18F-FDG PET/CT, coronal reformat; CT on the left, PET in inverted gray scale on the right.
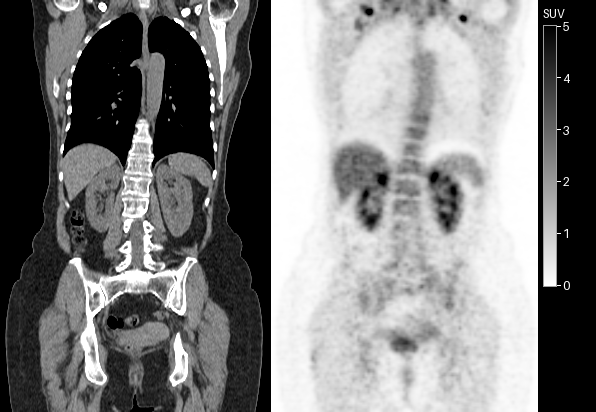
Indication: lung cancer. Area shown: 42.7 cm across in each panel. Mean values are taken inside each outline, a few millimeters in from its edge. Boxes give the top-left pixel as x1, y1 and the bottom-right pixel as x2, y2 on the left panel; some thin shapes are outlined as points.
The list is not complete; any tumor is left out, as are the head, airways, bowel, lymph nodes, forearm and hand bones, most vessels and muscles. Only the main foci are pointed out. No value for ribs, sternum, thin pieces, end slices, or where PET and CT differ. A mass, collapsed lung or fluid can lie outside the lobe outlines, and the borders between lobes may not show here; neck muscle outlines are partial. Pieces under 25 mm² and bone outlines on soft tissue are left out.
The plane lies in the back part of the trunk.
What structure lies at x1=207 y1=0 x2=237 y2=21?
Left humerus, SUVmean 0.5.
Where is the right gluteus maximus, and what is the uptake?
At x1=40 y1=307 x2=67 y2=411; SUVmean 0.8.
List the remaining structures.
Vertebrae (parts of 10 levels): x1=138 y1=0 x2=149 y2=6 and x1=138 y1=118 x2=145 y2=123 and x1=133 y1=124 x2=150 y2=141 and x1=129 y1=140 x2=153 y2=156 and x1=125 y1=157 x2=151 y2=175 and x1=121 y1=176 x2=150 y2=196 and x1=122 y1=199 x2=147 y2=216 and x1=123 y1=219 x2=129 y2=231 and x1=144 y1=221 x2=154 y2=231 and x1=144 y1=234 x2=161 y2=252 and x1=118 y1=240 x2=131 y2=252 and x1=115 y1=255 x2=129 y2=271 and x1=144 y1=255 x2=164 y2=271 and x1=126 y1=272 x2=139 y2=272; SUVmean 2.3
Left upper lobe: x1=148 y1=17 x2=208 y2=91; SUVmean 0.6
Right scapula: x1=54 y1=81 x2=58 y2=95
Left ilium: x1=168 y1=257 x2=195 y2=314; SUVmean 1.9
Spleen: x1=168 y1=154 x2=211 y2=186; SUVmean 1.9
Left gluteus maximus: x1=199 y1=302 x2=228 y2=411; SUVmean 0.7
Right upper lobe: x1=71 y1=13 x2=141 y2=96; SUVmean 0.5
Left scapula: outline 209,17 213,21 225,22 223,30 225,66 221,81 221,102 218,100 221,87 218,52 215,34 210,25 and x1=195 y1=4 x2=200 y2=14; SUVmean 1.4
Right iliacus: x1=89 y1=270 x2=97 y2=278
Right kidney: x1=85 y1=165 x2=119 y2=231; SUVmean 3.6
Left ribs: x1=174 y1=19 x2=182 y2=25 and x1=190 y1=32 x2=195 y2=38 and x1=201 y1=47 x2=204 y2=53 and x1=205 y1=60 x2=209 y2=66 and x1=208 y1=73 x2=212 y2=80 and x1=210 y1=88 x2=213 y2=96 and x1=210 y1=105 x2=213 y2=111 and x1=210 y1=122 x2=213 y2=130 and x1=213 y1=142 x2=216 y2=151 and x1=212 y1=170 x2=215 y2=179 and x1=205 y1=199 x2=208 y2=205
Left clavicle: x1=182 y1=7 x2=189 y2=16
Right psoas: x1=104 y1=195 x2=120 y2=252; SUVmean 0.9
Left psoas: x1=150 y1=187 x2=161 y2=226; SUVmean 0.9
Right humerus: x1=54 y1=0 x2=78 y2=12; SUVmean 0.6
Aorta: x1=146 y1=54 x2=164 y2=119; SUVmean 2.1
Left hip bone: x1=170 y1=333 x2=187 y2=385; SUVmean 1.2
Liver: x1=63 y1=144 x2=115 y2=199; SUVmean 2.9
Right ribs: x1=99 y1=21 x2=109 y2=27 and x1=85 y1=36 x2=90 y2=42 and x1=77 y1=51 x2=81 y2=57 and x1=71 y1=66 x2=74 y2=72 and x1=68 y1=79 x2=70 y2=87 and x1=66 y1=92 x2=70 y2=98 and x1=68 y1=105 x2=72 y2=113 and x1=66 y1=124 x2=70 y2=130 and x1=60 y1=144 x2=63 y2=153 and x1=59 y1=172 x2=61 y2=181 and x1=65 y1=202 x2=68 y2=205
Right hip bone: outline 74,257 81,258 81,265 87,278 98,283 103,292 103,306 91,318 97,345 98,366 105,376 101,385 93,383 85,375 85,350 82,344 82,335 87,329 88,323 87,309 85,308 87,294 85,293 85,285 80,273 76,266 71,263 71,258; SUVmean 1.6
Left gluteus medius: x1=186 y1=266 x2=206 y2=323; SUVmean 0.9
Sacrum: x1=99 y1=270 x2=175 y2=304; SUVmean 1.6
Right clavicle: x1=98 y1=2 x2=105 y2=10
Right lower lobe: x1=64 y1=71 x2=140 y2=164; SUVmean 0.6
Left lower lobe: x1=152 y1=77 x2=213 y2=168; SUVmean 0.6
Left kidney: x1=156 y1=165 x2=192 y2=235; SUVmean 3.4
Right gluteus medius: x1=57 y1=264 x2=83 y2=317; SUVmean 0.8
On PET there is increased uptake at x1=159 y1=172 x2=167 y2=183, x1=169 y1=213 x2=178 y2=226 and x1=179 y1=185 x2=184 y2=196, in or next to the left kidney (highest among them: peak above SUV 5, the top of the scale). On PET there is increased uptake at x1=91 y1=189 x2=97 y2=199, x1=96 y1=215 x2=104 y2=224 and x1=106 y1=174 x2=115 y2=184, in or next to the right kidney (brightest of these: peak above SUV 5, the top of the scale).
A focus of increased uptake lies in the lower neck, right of the midline, next to the right clavicle, at x1=93 y1=7 x2=101 y2=14; peak above SUV 5, the top of the scale. There is a focus of increased uptake in the lower neck or upper chest, left of the midline, next to the left clavicle (peak above SUV 5, the top of the scale), at x1=188 y1=15 x2=195 y2=21.